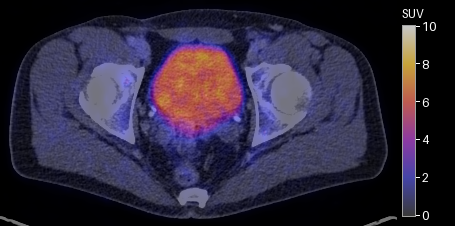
PET/CT with FDG, axial slice; PET fused with CT.
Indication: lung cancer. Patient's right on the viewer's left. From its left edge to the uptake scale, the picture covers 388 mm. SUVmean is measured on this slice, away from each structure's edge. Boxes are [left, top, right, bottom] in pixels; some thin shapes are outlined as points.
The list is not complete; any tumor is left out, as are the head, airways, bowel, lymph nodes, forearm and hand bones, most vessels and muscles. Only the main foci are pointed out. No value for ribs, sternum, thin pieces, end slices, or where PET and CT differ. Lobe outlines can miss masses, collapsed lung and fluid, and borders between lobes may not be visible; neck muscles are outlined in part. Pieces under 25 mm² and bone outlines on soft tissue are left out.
Pelvis.
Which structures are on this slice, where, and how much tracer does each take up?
Outlined structures:
Urinary bladder: [154, 45, 239, 112]; peak SUV 7.7 in this picture
Left external iliac or femoral artery: [257, 39, 267, 47]
Right external iliac or femoral artery: [126, 36, 135, 44]
Left external iliac or femoral vein: [246, 44, 258, 60]
Right external iliac or femoral vein: [134, 39, 150, 58]; SUVmean 1.5
Left gluteus maximus: [219, 125, 362, 200]; SUVmean 0.6
Right gluteus maximus: [36, 122, 167, 203]; SUVmean 0.8
Left gluteus medius: [320, 75, 355, 130]; SUVmean 0.8
Right gluteus medius: [31, 56, 68, 127]; SUVmean 0.8
Left gluteus minimus: [307, 64, 335, 123]; SUVmean 0.7
Right gluteus minimus: outline 68,75 72,78 76,100 90,119 88,121 74,115 63,100 62,85; SUVmean 0.8
Left iliopsoas: [260, 35, 310, 61]; SUVmean 0.8
Right iliopsoas: [83, 28, 135, 61]; SUVmean 0.8
Left ilium and acetabulum: [245, 62, 306, 146]; SUVmean 1.3
Right ilium and acetabulum: [83, 62, 144, 143]; SUVmean 1.1
Sacrum: [177, 188, 207, 206]; SUVmean 0.6
Left femur: [271, 71, 311, 113]; SUVmean 0.4
Right femur: [89, 79, 113, 102]
Increased uptake in or close to the urinary bladder lies at [152, 47, 241, 131]; peak SUV 7.7 in this picture.